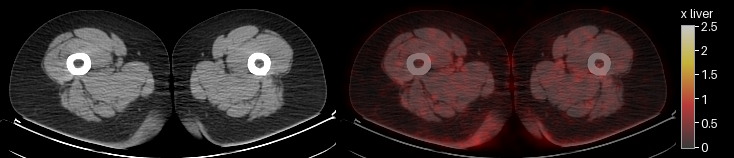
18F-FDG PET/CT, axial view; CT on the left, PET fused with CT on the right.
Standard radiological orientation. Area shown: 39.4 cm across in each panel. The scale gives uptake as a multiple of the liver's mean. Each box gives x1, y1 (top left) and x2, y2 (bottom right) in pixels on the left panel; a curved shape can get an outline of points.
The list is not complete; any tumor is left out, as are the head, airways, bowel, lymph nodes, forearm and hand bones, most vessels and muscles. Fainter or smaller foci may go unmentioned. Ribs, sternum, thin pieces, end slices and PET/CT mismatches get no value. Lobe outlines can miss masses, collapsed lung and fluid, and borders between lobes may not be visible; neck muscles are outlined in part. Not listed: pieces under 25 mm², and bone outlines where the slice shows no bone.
Level of the upper thighs, below the pelvic bones.
The left gluteus maximus is at x1=256 y1=83 x2=279 y2=113, mean uptake 0.3 times the liver's. The right gluteus maximus is at x1=63 y1=87 x2=92 y2=118, mean uptake 0.3 times the liver's. Left femur x1=248 y1=52 x2=270 y2=75: mean uptake 0.3 times the liver's. Right femur, x1=66 y1=52 x2=90 y2=74, mean uptake 0.2 times the liver's.